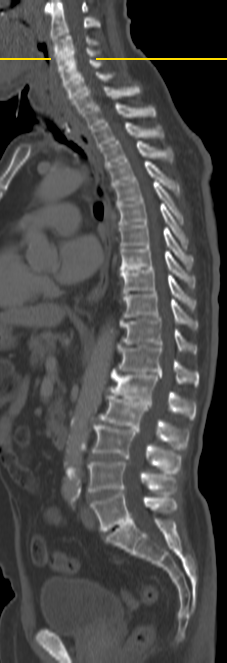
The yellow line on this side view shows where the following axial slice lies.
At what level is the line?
The line runs through the body of C4.
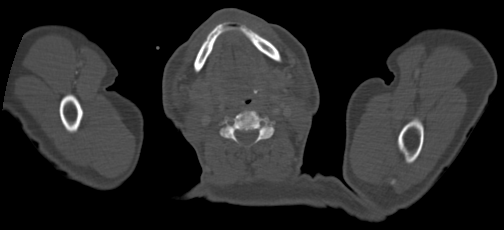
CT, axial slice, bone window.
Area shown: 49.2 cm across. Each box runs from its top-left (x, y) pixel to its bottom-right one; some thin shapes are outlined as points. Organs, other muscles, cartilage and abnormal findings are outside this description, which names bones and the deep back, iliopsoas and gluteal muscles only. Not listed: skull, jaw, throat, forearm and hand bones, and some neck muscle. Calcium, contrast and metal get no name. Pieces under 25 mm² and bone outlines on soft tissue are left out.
C4 vertebra: (220, 111) to (274, 142). Left humerus: (397, 119) to (423, 164). Right humerus at (59, 94) to (82, 133). Left scapula: (390, 179) to (397, 186).